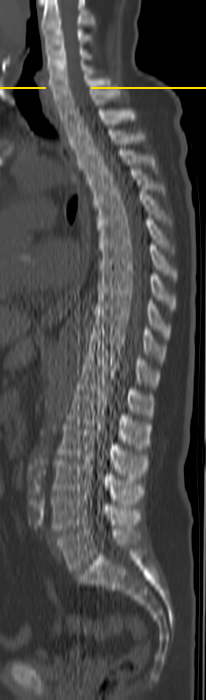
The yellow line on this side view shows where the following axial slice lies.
The line crosses the C6 vertebral body.
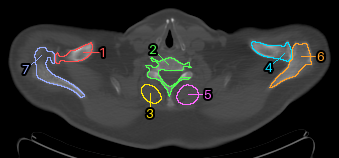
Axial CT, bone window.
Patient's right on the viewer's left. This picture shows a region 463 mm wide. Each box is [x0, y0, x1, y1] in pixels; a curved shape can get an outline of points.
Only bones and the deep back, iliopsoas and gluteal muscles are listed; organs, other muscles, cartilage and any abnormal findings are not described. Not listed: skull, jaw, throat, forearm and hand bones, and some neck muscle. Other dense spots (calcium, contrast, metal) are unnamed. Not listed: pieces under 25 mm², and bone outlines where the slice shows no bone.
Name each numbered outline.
1: right clavicle
2: C6 vertebra
3: right deep back muscles (part)
4: left clavicle
5: left deep back muscles (part)
6: left scapula
7: right scapula
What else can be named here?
Part of C7: [182, 72, 192, 76] and [168, 97, 173, 106]